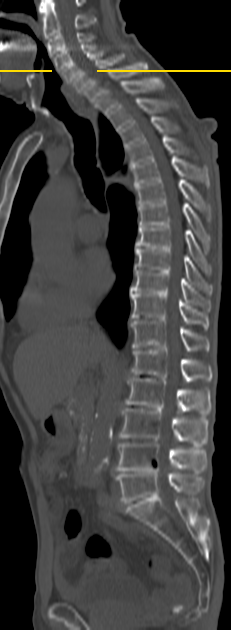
Sagittal CT along the spine; the yellow line, broken over the vertebra, marks the level of the next picture.
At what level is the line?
The line crosses the C5 vertebral body.
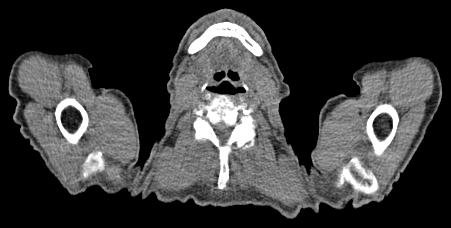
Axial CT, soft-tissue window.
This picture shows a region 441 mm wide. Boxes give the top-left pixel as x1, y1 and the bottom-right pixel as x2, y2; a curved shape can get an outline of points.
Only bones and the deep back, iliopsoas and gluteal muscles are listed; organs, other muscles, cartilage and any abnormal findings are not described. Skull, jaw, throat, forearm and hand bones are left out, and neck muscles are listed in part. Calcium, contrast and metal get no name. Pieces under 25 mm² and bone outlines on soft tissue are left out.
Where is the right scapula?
At x1=85 y1=153 x2=102 y2=174.
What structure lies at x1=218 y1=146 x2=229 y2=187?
Part of C7.
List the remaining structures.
Right humerus: x1=55 y1=97 x2=87 y2=143
Left scapula: x1=344 y1=158 x2=376 y2=192
Left deep back muscles (part): x1=231 y1=153 x2=255 y2=184
C5 vertebra: x1=204 y1=99 x2=250 y2=121 and x1=194 y1=110 x2=201 y2=115
Left clavicle: x1=340 y1=171 x2=344 y2=182
Left humerus: x1=367 y1=103 x2=398 y2=154
Right deep back muscles (part): x1=187 y1=145 x2=215 y2=178
Part of C6: x1=227 y1=117 x2=253 y2=144 and x1=194 y1=117 x2=218 y2=145 and x1=230 y1=117 x2=235 y2=122